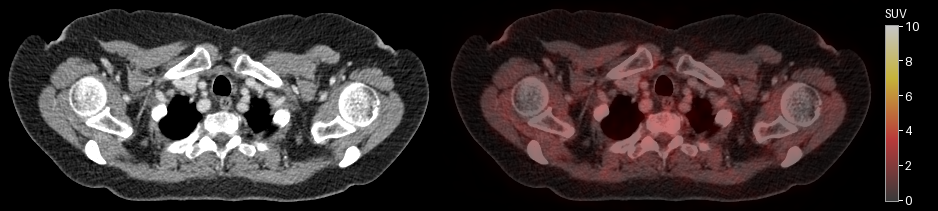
PET/CT with FDG, transverse slice; left: CT; right: fused PET/CT.
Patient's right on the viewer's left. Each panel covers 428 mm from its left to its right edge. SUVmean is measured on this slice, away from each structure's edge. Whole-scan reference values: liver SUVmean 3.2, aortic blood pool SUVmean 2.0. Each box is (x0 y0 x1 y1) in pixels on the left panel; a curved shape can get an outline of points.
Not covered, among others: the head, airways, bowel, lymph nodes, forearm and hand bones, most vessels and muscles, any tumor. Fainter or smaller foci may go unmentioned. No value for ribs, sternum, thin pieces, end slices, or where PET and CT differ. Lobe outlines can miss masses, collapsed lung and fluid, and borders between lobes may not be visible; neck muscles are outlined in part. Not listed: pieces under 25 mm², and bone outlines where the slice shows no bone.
Lower neck and top of the chest.
Anatomy and uptake:
Left upper lobe: (246 100 269 130)
Right upper lobe: (161 97 199 138)
Left deep back muscles: (226 151 253 172); SUVmean 1.1
Right deep back muscles: (190 153 216 172); SUVmean 1.1
Left clavicle: (235 56 282 87); SUVmean 0.8
Right clavicle: (164 48 210 79); SUVmean 1.1
Left humerus: (338 82 379 128); SUVmean 0.6
Right humerus: (69 77 107 119); SUVmean 0.6
Left scapula: (311 114 356 141) and (340 146 360 166); SUVmean 0.9
Right scapula: (84 106 131 137) and (84 140 104 163); SUVmean 1.1
Vertebrae (parts of two levels): (204 112 237 133) and (229 136 240 142) and (186 137 214 158) and (209 143 237 162) and (240 143 254 155); SUVmean 2.1
Right ribs: (152 106 166 121) and outline 199,127 202,130 199,137 185,151 172,152 169,149 170,145 188,139
Left ribs: (274 111 288 125) and (256 143 266 150)